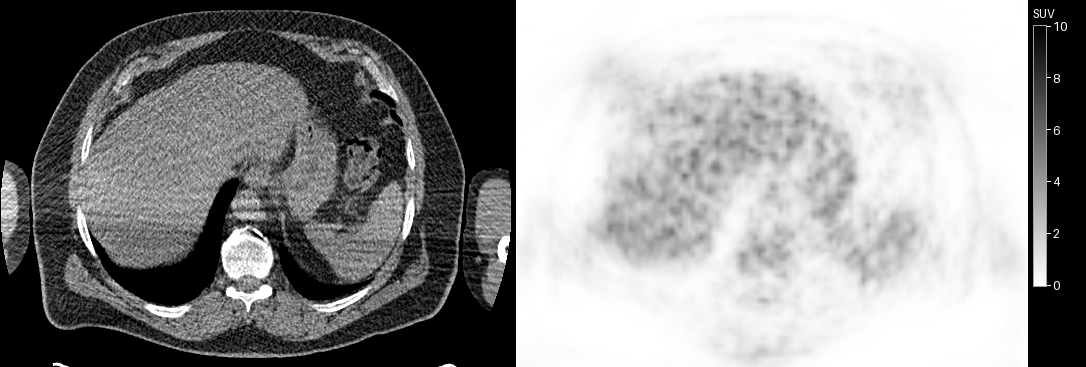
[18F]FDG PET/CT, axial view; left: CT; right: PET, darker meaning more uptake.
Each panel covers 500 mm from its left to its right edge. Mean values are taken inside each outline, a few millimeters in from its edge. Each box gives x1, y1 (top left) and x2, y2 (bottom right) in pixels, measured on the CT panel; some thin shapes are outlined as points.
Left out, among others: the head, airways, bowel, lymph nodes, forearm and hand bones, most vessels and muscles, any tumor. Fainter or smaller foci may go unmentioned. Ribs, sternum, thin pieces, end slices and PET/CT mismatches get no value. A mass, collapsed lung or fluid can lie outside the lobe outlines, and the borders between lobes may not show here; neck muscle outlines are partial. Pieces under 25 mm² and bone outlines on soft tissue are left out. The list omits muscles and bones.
Level of the lung bases and upper abdomen.
[{"structure": "liver", "location": "x1=86 y1=63 x2=307 y2=267", "uptake": "SUVmean 2.7"}, {"structure": "left lower lobe", "location": "outline 280,248 305,275 322,286 343,288 364,284 324,298 305,296 285,273"}, {"structure": "right lower lobe", "location": "outline 231,180 236,182 236,187 223,212 213,279 194,298 180,304 149,301 123,287 104,267 92,240 114,265 123,269 151,271 183,260 200,244 215,198", "uptake": "SUVmean 0.3"}, {"structure": "left upper lobe", "location": "x1=372 y1=91 x2=393 y2=105"}, {"structure": "spleen", "location": "x1=304 y1=182 x2=402 y2=279", "uptake": "SUVmean 2.3"}, {"structure": "stomach", "location": "x1=280 y1=118 x2=337 y2=219", "uptake": "SUVmean 2.6; in or next to it: peak SUV 4.8 in this picture"}, {"structure": "aorta", "location": "x1=232 y1=194 x2=263 y2=219", "uptake": "SUVmean 1.4"}, {"structure": "inferior vena cava", "location": "x1=215 y1=165 x2=236 y2=181", "uptake": "SUVmean 2.5"}]